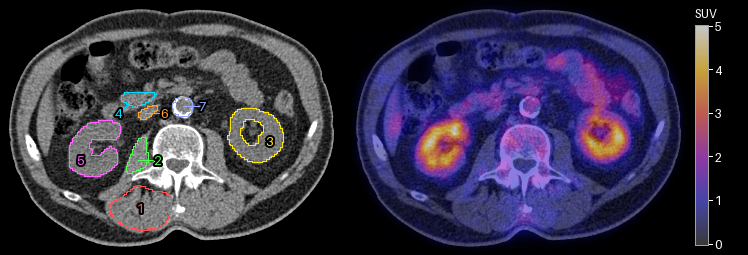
FDG PET/CT, transverse slice; CT on the left, PET fused with CT on the right.
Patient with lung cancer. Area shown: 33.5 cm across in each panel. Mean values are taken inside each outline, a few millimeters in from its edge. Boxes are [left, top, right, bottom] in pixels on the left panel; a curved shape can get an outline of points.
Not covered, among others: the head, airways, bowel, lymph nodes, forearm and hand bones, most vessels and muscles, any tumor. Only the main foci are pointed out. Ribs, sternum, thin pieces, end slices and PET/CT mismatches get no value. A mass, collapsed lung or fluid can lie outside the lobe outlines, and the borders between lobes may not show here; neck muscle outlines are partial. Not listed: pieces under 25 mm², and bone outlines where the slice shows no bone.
Abdomen.
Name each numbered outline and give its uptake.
1: right deep back muscles, SUVmean 0.6
2: right psoas, SUVmean 0.8
3: left kidney, SUVmean 3.1
4: pancreas, SUVmean 1.6
5: right kidney, SUVmean 3.4
6: inferior vena cava
7: aorta, SUVmean 1.6
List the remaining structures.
Liver: [36, 88, 54, 153]
Left deep back muscles: [184, 182, 240, 225]; SUVmean 0.7
Left psoas: [206, 131, 225, 170]; SUVmean 0.7
Vertebrae (parts of two levels): [132, 125, 222, 194] and [164, 175, 171, 187] and [186, 178, 191, 185] and [178, 206, 183, 211]; SUVmean 1.6
Right ribs: [26, 135, 37, 157] and [64, 191, 79, 199]
Left rib: [309, 122, 316, 136]
Increased uptake in or close to the left kidney lies at [241, 139, 253, 149] and [267, 129, 275, 143]; brightest of these: peak SUV 4.8 in this picture. Increased uptake in or close to the right kidney lies at [77, 124, 111, 151] and [95, 157, 100, 163]; brightest of these: peak above SUV 5, the top of the scale.